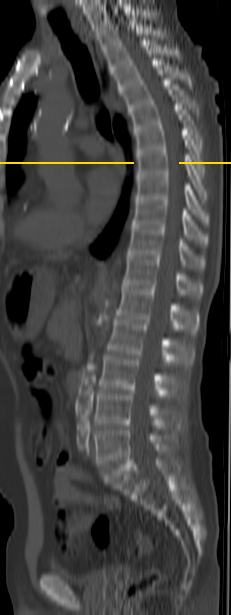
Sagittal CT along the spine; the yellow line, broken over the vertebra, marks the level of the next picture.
The line runs through the body of T8.
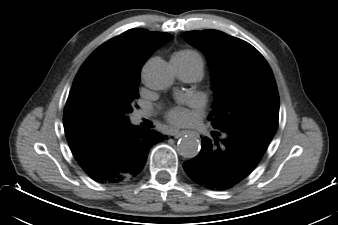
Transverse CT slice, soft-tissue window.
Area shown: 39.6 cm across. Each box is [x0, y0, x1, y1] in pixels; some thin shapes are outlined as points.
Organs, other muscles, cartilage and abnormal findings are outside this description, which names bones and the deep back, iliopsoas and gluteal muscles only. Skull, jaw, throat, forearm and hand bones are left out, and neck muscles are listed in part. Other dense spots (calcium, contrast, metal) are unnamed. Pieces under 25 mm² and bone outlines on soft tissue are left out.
[{"structure": "part of T7", "location": "[161, 191, 165, 198]"}, {"structure": "T8", "location": "outline 160,145 166,145 175,152 177,166 174,176 179,183 189,187 189,195 173,187 164,191 145,187 135,192 140,184 151,178 151,154"}, {"structure": "left rib 4", "location": "outline 231,27 256,43 264,51 266,57 249,42 232,35"}, {"structure": "left rib 5", "location": "[279, 106, 285, 128]"}, {"structure": "left rib 6", "location": "[268, 140, 279, 156]"}, {"structure": "left rib 7", "location": "[248, 166, 263, 184]"}, {"structure": "left rib 8", "location": "[205, 191, 230, 198]"}, {"structure": "right rib 5", "location": "[59, 88, 67, 105]"}, {"structure": "right rib 6", "location": "[55, 123, 62, 136]"}, {"structure": "right rib 7", "location": "[62, 146, 71, 162]"}, {"structure": "right rib 8", "location": "[81, 176, 104, 190]"}, {"structure": "sternum", "location": "[163, 19, 187, 30]"}, {"structure": "left scapula", "location": "[258, 146, 302, 186]"}, {"structure": "right scapula", "location": "outline 36,143 43,144 49,154 56,160 64,175 78,184 65,178 61,174 56,163 47,154 37,152 34,146"}, {"structure": "left paraspinal muscles", "location": "[169, 192, 199, 206]"}, {"structure": "right paraspinal muscles", "location": "[125, 189, 160, 205]"}]